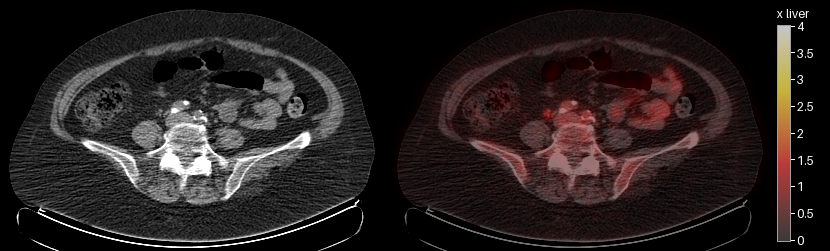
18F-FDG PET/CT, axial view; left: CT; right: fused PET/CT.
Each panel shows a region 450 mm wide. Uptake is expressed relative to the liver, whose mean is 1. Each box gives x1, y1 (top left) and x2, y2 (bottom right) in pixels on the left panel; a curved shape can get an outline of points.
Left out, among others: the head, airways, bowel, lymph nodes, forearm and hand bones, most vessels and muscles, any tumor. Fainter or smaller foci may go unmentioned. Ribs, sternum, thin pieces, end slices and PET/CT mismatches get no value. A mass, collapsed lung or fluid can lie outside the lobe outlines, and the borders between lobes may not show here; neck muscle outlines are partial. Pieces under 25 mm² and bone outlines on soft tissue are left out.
Level of the iliac crests.
Left common iliac artery at x1=193 y1=110 x2=206 y2=122. Right common iliac artery at x1=170 y1=101 x2=188 y2=113. Left common iliac vein: x1=178 y1=113 x2=192 y2=122. The right common iliac vein is at x1=165 y1=114 x2=177 y2=126. Left paraspinal muscles, x1=187 y1=178 x2=221 y2=203, about 0.3 x liver. Right paraspinal muscles x1=141 y1=167 x2=177 y2=201: about 0.3 x liver. Left gluteus medius x1=244 y1=150 x2=302 y2=181: about 0.2 x liver. Right gluteus medius: x1=104 y1=156 x2=120 y2=171. The left psoas muscle is at x1=216 y1=128 x2=241 y2=147, about 0.2 x liver. Left iliacus muscle: x1=240 y1=151 x2=251 y2=155. The right psoas muscle is at x1=132 y1=121 x2=160 y2=146, about 0.3 x liver. Left iliac bone, outline 306,132 310,139 305,146 274,153 256,161 246,170 233,193 223,198 226,195 227,181 238,159 279,148, about 0.6 x liver. Right iliac bone, outline 84,140 132,157 138,174 135,183 118,161 88,148 82,143, about 0.6 x liver. The sacrum is at x1=199 y1=158 x2=210 y2=169 and x1=220 y1=159 x2=227 y2=167 and x1=160 y1=157 x2=166 y2=166. Vertebra, outline 180,124 203,127 208,146 221,158 218,160 210,153 173,150 171,153 181,168 190,168 195,162 204,166 205,173 189,174 183,185 179,174 165,168 168,159 166,155 147,154 160,148 170,131, about 0.6 x liver.